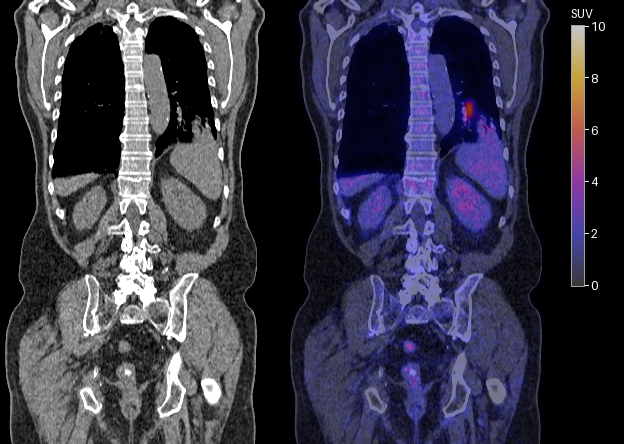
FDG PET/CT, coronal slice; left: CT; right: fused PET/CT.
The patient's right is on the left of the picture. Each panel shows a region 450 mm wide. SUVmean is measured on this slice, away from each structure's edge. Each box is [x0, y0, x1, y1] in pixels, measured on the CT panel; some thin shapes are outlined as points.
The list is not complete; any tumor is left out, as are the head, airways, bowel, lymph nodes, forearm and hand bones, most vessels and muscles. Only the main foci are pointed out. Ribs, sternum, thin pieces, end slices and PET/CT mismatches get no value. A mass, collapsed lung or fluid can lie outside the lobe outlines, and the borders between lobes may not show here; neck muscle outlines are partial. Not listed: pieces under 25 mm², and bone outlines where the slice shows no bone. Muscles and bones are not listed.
The plane lies in the back part of the trunk.
Structures:
- Left kidney: [161, 178, 206, 231]; SUVmean 2.8
- Right kidney: [71, 185, 105, 229]; SUVmean 2.3
- Liver: [55, 172, 96, 196]; SUVmean 2.2
- Left lower lobe: outline 163,71 187,73 197,86 207,90 213,114 212,121 215,129 215,138 207,115 202,116 203,121 201,115 192,113 195,111 190,110 189,101 186,98 175,100 174,113 176,114 176,123 173,130 176,131 176,134 173,138 172,134 169,140 169,137 167,137 167,140 160,148 160,153 155,156 156,142 167,130 170,123 171,101 and [178, 118, 190, 138]; SUVmean 0.7
- Right lower lobe: [52, 82, 123, 175]; SUVmean 0.6
- Left upper lobe: [145, 17, 207, 89]; SUVmean 0.6
- Right upper lobe: [61, 24, 123, 96]; SUVmean 0.5
- Spleen: [169, 142, 222, 199]; SUVmean 2.4
- Aorta: [143, 54, 169, 136]; SUVmean 1.7
There is a focus of increased uptake in the left lung field, in or next to the left lower lobe (peak SUV 6.9 in this picture), at [178, 101, 188, 119].